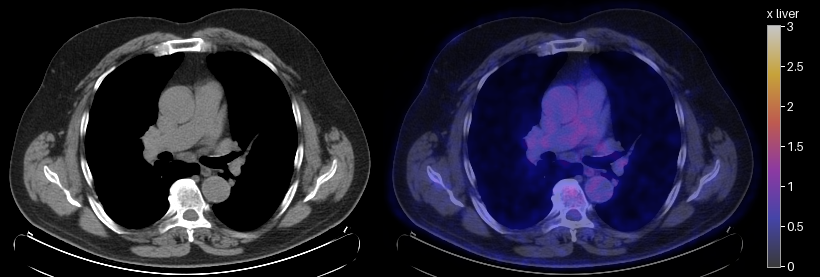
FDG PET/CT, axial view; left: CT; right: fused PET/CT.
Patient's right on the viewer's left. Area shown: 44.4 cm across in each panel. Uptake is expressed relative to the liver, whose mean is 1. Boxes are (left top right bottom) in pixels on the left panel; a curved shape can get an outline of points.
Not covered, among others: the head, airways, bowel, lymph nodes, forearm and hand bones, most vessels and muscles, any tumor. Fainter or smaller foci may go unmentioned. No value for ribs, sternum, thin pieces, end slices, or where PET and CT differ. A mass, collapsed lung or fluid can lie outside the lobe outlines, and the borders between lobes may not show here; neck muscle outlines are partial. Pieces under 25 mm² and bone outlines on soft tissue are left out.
Chest.
Left lower lobe (213 170 282 229): mean uptake 0.3 times the liver's. Right lower lobe (91 158 198 227): mean uptake 0.3 times the liver's. Right middle lobe: (109 127 147 160). Left upper lobe (208 53 297 194): mean uptake 0.2 times the liver's. Right upper lobe (85 53 183 170): mean uptake 0.2 times the liver's. Aorta (159 88 193 122) and (202 176 230 202): mean uptake 0.7 times the liver's. The pulmonary artery is at outline 206,85 216,87 219,92 211,127 185,148 151,154 148,143 186,123 194,112 195,91 and (232 160 243 175), mean uptake 0.8 times the liver's. The left deep back muscles are at (195 229 229 246), mean uptake 0.4 times the liver's. Right deep back muscles, (156 227 186 246), mean uptake 0.3 times the liver's. Left scapula at outline 334,161 336,166 333,174 318,186 312,197 305,199 314,189 318,178 330,169. Right scapula at outline 44,167 47,167 56,174 60,184 79,205 71,203 61,187 47,178. Sternum at (166 38 201 52). Vertebrae (parts of two levels), (159 180 210 232) and (187 229 192 240), mean uptake 0.8 times the liver's. Right ribs: (94 68 112 90) and (81 114 87 134) and (81 161 91 185) and outline 89,199 100,207 121,233 113,230 98,217 and (168 202 174 214). The left ribs are at (252 53 276 72) and (293 103 300 126) and (295 147 302 168) and (281 184 296 212) and (205 205 208 211).